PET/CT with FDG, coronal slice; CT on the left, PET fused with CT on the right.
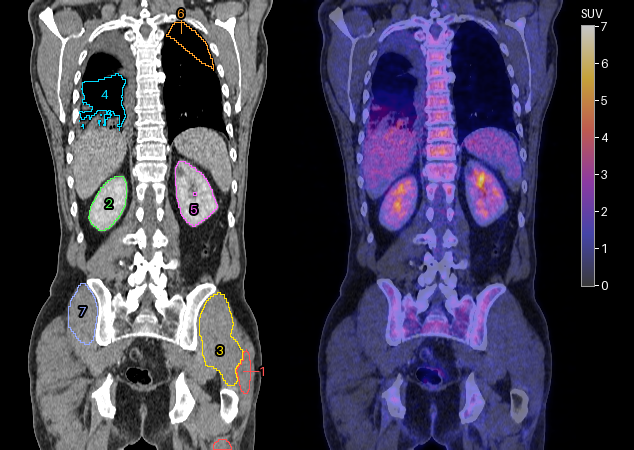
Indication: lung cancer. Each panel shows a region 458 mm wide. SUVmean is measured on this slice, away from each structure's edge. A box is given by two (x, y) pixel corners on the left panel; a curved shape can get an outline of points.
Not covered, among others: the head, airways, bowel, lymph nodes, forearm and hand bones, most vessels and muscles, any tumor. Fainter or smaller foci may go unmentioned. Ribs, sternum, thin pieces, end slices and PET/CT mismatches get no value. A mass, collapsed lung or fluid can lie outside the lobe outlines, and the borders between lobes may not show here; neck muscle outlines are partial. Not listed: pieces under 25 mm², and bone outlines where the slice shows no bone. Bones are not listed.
The plane lies in the back part of the trunk.
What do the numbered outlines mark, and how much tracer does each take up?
1: left gluteus maximus, SUVmean 0.6
2: right kidney, SUVmean 2.8
3: left gluteus medius, SUVmean 0.8
4: right lower lobe, SUVmean 1.3
5: left kidney, SUVmean 2.6
6: left upper lobe, SUVmean 0.6
7: right gluteus medius, SUVmean 0.7
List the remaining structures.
Liver: (73, 131)-(126, 198); SUVmean 2.3
Left lower lobe: (162, 37)-(226, 141); SUVmean 0.6
Right upper lobe: (82, 52)-(120, 81); SUVmean 0.8
Spleen: (174, 127)-(230, 190); SUVmean 2.0
Left deep back muscles: (148, 0)-(167, 16); SUVmean 1.2
Right deep back muscles: (120, 0)-(139, 18); SUVmean 0.8
Right gluteus maximus: (38, 317)-(85, 449); SUVmean 0.6
Left psoas: (166, 201)-(177, 241); SUVmean 0.8
Right psoas: (125, 217)-(130, 230) and (130, 202)-(133, 211)
Increased uptake in or close to the left kidney lies at (186, 172)-(194, 188) and (204, 191)-(206, 194); brightest of these: peak SUV 6.5 in this picture. On PET there is increased uptake at (104, 199)-(110, 211) and (106, 184)-(113, 194), in or next to the right kidney (brightest of these: peak SUV 5.1 in this picture).